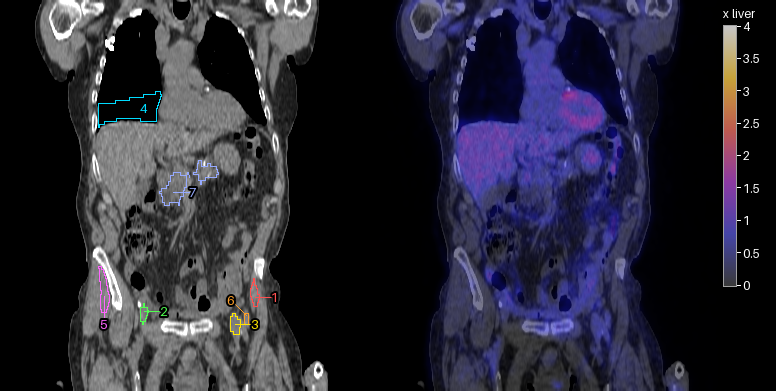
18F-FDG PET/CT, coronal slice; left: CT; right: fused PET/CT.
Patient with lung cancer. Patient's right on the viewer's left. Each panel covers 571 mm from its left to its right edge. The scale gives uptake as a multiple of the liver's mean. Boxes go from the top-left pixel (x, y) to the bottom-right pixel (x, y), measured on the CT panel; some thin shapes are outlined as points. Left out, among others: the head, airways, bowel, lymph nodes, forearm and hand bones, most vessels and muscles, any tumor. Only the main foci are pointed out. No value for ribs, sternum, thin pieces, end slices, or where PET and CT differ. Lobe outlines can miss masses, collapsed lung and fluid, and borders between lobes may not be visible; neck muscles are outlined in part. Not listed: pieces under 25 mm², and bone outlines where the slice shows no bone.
The plane lies in the middle of the trunk.
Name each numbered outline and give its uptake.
1: left iliopsoas muscle
2: right external iliac or femoral vein
3: left femoral vein
4: middle lobe of the right lung, about 0.3 x liver
5: right gluteus minimus, about 0.3 x liver
6: left external iliac or femoral artery
7: pancreas, about 0.6 x liver
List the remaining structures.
Gallbladder: (133, 178) to (149, 202); about 0.3 x liver
Liver: (97, 122) to (216, 218); here 1.0 times the whole liver's mean
Upper lobe of the left lung: (198, 16) to (265, 121); about 0.2 x liver
Upper lobe of the right lung: (98, 13) to (160, 102); about 0.2 x liver
Stomach with its contents: (214, 144) to (240, 174); about 0.9 x liver
Heart muscle: outline (208, 91) (227, 91) (228, 94) (236, 97) (240, 105) (243, 106) (245, 116) (240, 127) (236, 127) (235, 130) (218, 130) (217, 127) (209, 127) (208, 124) (203, 124) (200, 121) (195, 113) (203, 113) (215, 125) (234, 125) (239, 118) (237, 106) (227, 96) (211, 96) (207, 102) (204, 102) (202, 99) (203, 94) (207, 94)
Right atrium: (158, 91) to (188, 124); about 0.7 x liver
Left ventricle: (195, 97) to (238, 124); about 1.1 x liver
Right ventricle: (189, 113) to (204, 127)
Aorta: (163, 41) to (194, 102); about 0.8 x liver
Right external iliac artery: (138, 300) to (142, 306)
Portal or splenic vein: (174, 166) to (191, 184) and (158, 147) to (163, 152)
Pulmonary artery: (187, 69) to (203, 87); about 0.8 x liver
Right gluteus medius: (83, 272) to (99, 324); about 0.2 x liver
Right iliopsoas muscle: (110, 275) to (134, 349); about 0.1 x liver
Left pubis: (190, 319) to (211, 334); about 0.8 x liver
Left iliac bone: (254, 260) to (263, 277)
Right iliac bone: outline (96, 247) (101, 247) (104, 250) (109, 268) (115, 278) (121, 300) (120, 309) (116, 309) (113, 306) (105, 269) (93, 255); about 0.3 x liver
Right pubis: (161, 322) to (186, 334); about 0.6 x liver
Left humerus: (284, 0) to (310, 18); about 0.2 x liver
Right humerus: (49, 0) to (81, 40); about 0.1 x liver
Left scapula: (266, 0) to (276, 15)
Right scapula: (80, 0) to (103, 15); about 0.3 x liver
Right ribs: (130, 9) to (140, 18) and (113, 19) to (121, 27) and (106, 38) to (112, 49) and (100, 56) to (104, 68) and (96, 72) to (101, 83) and (92, 91) to (96, 102) and (92, 113) to (96, 130) and (93, 156) to (98, 177)
Left ribs: (216, 13) to (227, 18) and (238, 28) to (243, 37) and (249, 50) to (253, 58) and (255, 69) to (259, 80) and (260, 91) to (264, 99) and (265, 106) to (269, 118) and (273, 135) to (278, 152)